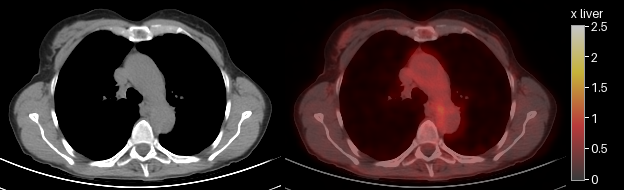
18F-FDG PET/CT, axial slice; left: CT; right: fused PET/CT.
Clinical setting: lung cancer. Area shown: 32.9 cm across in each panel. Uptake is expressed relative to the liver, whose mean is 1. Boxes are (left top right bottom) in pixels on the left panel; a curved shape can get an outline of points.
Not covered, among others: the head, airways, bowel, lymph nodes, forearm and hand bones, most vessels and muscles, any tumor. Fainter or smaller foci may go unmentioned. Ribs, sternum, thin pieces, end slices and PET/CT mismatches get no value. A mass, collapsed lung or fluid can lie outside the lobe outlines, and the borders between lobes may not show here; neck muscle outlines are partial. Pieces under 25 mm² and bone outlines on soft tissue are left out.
The slice passes through the chest.
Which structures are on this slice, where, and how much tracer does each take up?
[{"structure": "left lower lobe", "location": "(160 125 218 155)", "uptake": "mean uptake 0.3 times the liver's"}, {"structure": "right lower lobe", "location": "outline 137,114 126,142 112,157 93,159 83,154 101,138 117,132 131,122"}, {"structure": "left upper lobe", "location": "(137 35 224 130)", "uptake": "mean uptake 0.2 times the liver's"}, {"structure": "right upper lobe", "location": "(55 32 137 153)", "uptake": "mean uptake 0.2 times the liver's"}, {"structure": "aorta", "location": "(127 55 174 133)", "uptake": "mean uptake 0.7 times the liver's"}, {"structure": "left deep back muscles", "location": "(149 160 170 173)"}, {"structure": "right deep back muscles", "location": "(119 161 140 174)"}, {"structure": "left scapula", "location": "(210 111 250 159)"}, {"structure": "right scapula", "location": "(30 113 73 163)"}, {"structure": "sternum", "location": "(128 26 151 41)"}, {"structure": "vertebrae (parts of two levels)", "location": "(132 120 153 144) and outline 151,145 157,154 163,155 169,162 165,163 154,157 141,160 135,157 134,154 125,163 117,164 121,159 129,158 133,148 140,157 144,158 150,151 and (141 163 147 175)"}, {"structure": "right ribs", "location": "(51 75 56 93) and (52 111 57 126) and (62 140 73 155) and outline 128,141 132,145 111,165 99,166 91,164 114,157"}, {"structure": "left ribs", "location": "(179 29 190 36) and (222 71 228 90) and (225 102 229 118) and (212 132 222 147) and outline 155,141 174,155 195,157 198,160 176,162 157,149 155,147"}]